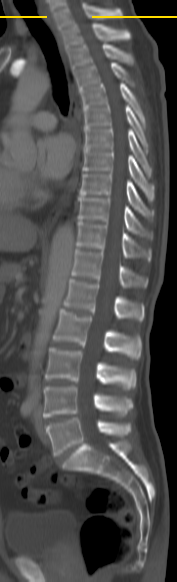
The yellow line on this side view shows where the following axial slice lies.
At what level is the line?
The line crosses the T1 vertebral body.
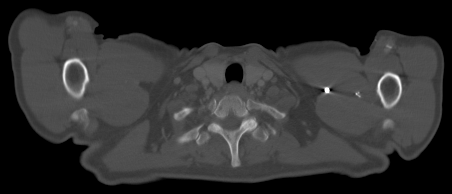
Transverse CT slice, bone window.
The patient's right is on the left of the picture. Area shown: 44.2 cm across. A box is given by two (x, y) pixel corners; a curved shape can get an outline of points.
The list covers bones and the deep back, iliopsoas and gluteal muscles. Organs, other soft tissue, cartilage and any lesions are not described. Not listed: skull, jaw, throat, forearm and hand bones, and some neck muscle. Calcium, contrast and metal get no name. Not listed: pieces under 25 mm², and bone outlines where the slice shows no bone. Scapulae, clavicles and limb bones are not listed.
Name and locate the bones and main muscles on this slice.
[{"structure": "T1 vertebra", "location": "outline (250, 118) (254, 118) (257, 125) (240, 136) (237, 144) (240, 165) (233, 166) (230, 146) (223, 135) (211, 129) (221, 127) (235, 130) (242, 121) and (215, 95)-(247, 117)"}, {"structure": "part of T2", "location": "(251, 127)-(267, 140) and (196, 132)-(209, 143) and (208, 123)-(220, 129)"}, {"structure": "left 1st rib", "location": "(247, 99)-(284, 119)"}, {"structure": "left 2nd rib", "location": "(270, 126)-(275, 133)"}, {"structure": "right 1st rib", "location": "(175, 107)-(190, 119) and (210, 100)-(215, 110)"}, {"structure": "right 2nd rib", "location": "(179, 124)-(202, 142)"}, {"structure": "left deep back muscles", "location": "(241, 136)-(266, 160)"}, {"structure": "right deep back muscles", "location": "(201, 136)-(227, 160)"}]